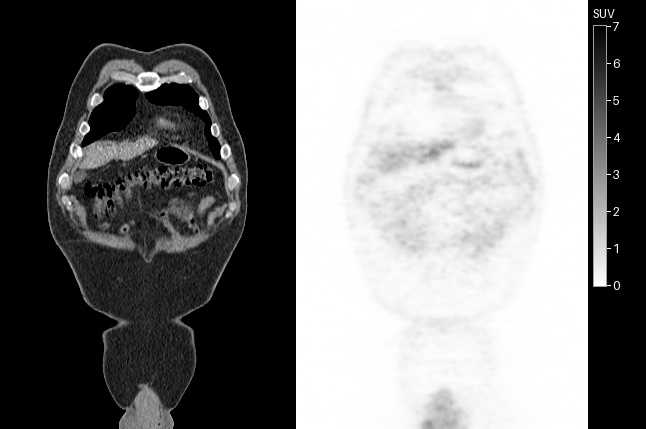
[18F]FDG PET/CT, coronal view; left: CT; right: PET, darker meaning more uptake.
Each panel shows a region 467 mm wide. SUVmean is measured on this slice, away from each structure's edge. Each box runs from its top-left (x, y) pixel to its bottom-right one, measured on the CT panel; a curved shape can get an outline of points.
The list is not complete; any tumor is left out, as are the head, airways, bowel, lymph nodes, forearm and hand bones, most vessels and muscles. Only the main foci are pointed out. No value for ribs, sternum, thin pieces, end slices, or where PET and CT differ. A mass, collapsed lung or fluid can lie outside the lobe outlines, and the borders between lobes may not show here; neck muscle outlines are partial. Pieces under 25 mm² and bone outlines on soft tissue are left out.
The plane lies in the front part of the trunk.
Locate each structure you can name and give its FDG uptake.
On this slice:
- Gallbladder: (73, 170) to (84, 181)
- Liver: (79, 139) to (157, 168); SUVmean about 1.8
- Right middle lobe: (83, 96) to (136, 145); SUVmean about 0.2
- Left upper lobe: outline (163, 84) (188, 86) (197, 96) (198, 108) (206, 112) (209, 118) (209, 134) (219, 146) (218, 156) (213, 156) (208, 147) (205, 134) (206, 124) (198, 115) (180, 104) (155, 104) (149, 100) (148, 94) (152, 94); SUVmean about 0.3
- Right upper lobe: (100, 86) to (136, 106)
- Stomach: (154, 146) to (189, 164); SUVmean about 0.6
- Right ventricle: (157, 116) to (176, 130)
- Sternum: (136, 73) to (159, 91)
- Right ribs: (91, 96) to (94, 104) and (79, 122) to (89, 134) and (71, 144) to (81, 156) and (59, 172) to (66, 179)
- Left ribs: (199, 97) to (207, 110) and (210, 124) to (218, 136) and (220, 144) to (229, 158) and (232, 174) to (237, 181)